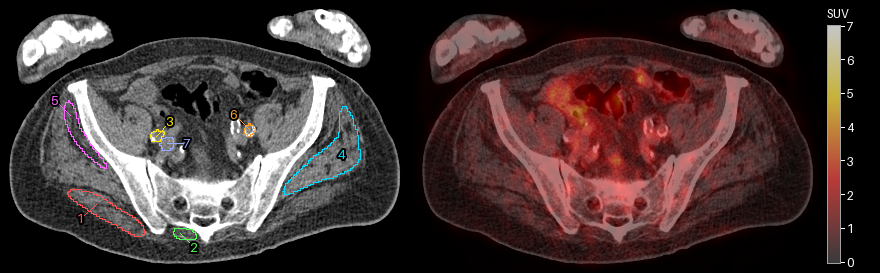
[18F]FDG PET/CT, axial view; CT on the left, PET fused with CT on the right.
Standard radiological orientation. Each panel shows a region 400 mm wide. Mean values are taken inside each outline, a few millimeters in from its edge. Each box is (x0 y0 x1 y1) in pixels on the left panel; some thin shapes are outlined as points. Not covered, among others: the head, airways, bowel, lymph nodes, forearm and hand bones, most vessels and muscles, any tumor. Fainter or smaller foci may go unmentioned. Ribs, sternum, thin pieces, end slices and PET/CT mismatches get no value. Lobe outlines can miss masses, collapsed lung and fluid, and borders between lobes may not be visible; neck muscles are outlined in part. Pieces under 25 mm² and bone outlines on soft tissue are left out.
The slice passes through the pelvis.
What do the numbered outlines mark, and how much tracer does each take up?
1: right gluteus maximus, mean SUV 0.7
2: right paraspinal muscles
3: right iliac artery
4: left gluteus medius, mean SUV 0.6
5: right gluteus minimus, mean SUV 0.8
6: left iliac artery
7: right iliac vein
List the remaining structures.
Left iliac vein: (234 132 247 145)
Left paraspinal muscles: (221 229 236 238)
Left gluteus maximus: outline 327,185 341,185 343,188 332,201 304,211 283,224 273,225 273,220 291,200; mean SUV 0.5
Right gluteus medius: outline 56,122 80,157 120,183 123,196 114,196 90,185 68,184 51,176 48,155 51,128; mean SUV 0.7
Left gluteus minimus: outline 328,92 332,92 338,102 335,130 320,151 302,157 318,142; mean SUV 0.7
Left iliopsoas muscle: (254 86 315 150); mean SUV 1.0
Right iliopsoas muscle: (91 95 150 153); mean SUV 1.1
Left iliac bone: outline 314,77 333,80 333,85 324,94 320,131 290,166 263,221 255,230 250,230 248,223 253,216 254,185 261,171 261,158 286,148 301,133 316,102; mean SUV 1.2
Right iliac bone: outline 82,80 86,82 87,99 99,130 121,151 146,163 160,233 154,233 137,213 121,177 88,139 80,121 76,98 68,90 68,85; mean SUV 1.2
Sacrum: (148 162 258 241); mean SUV 1.4